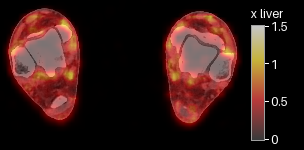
[18F]FDG PET/CT, transverse slice; PET fused with CT.
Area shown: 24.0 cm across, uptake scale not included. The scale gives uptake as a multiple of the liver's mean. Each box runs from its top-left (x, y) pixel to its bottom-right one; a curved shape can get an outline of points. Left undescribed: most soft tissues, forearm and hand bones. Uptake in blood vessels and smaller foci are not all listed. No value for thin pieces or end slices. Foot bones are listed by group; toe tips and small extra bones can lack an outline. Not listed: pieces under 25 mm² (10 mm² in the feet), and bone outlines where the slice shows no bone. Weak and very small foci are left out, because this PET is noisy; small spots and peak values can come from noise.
The slice passes through the ankles or feet.
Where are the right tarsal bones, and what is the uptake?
At (23, 27) to (65, 75) and (51, 96) to (65, 107); mean uptake 0.1 times the liver's.
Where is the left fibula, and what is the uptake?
At (209, 51) to (233, 81); mean uptake 0.1 times the liver's.
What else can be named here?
Left tibia: (171, 27) to (225, 53)
Left tarsal bones: (179, 36) to (219, 78); mean uptake 0.1 times the liver's
Right tibia: (54, 24) to (72, 49) and (23, 33) to (38, 43)
Right fibula: (11, 47) to (36, 76); mean uptake 0.1 times the liver's